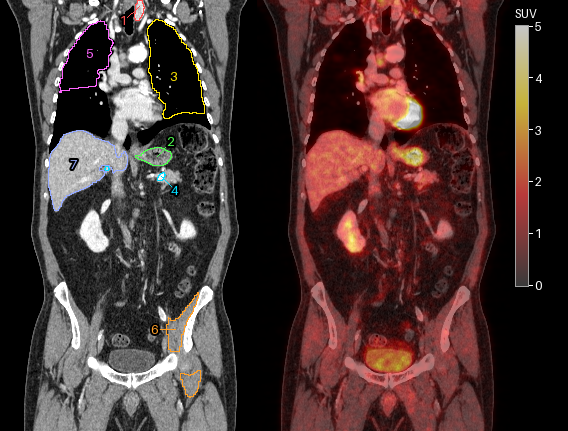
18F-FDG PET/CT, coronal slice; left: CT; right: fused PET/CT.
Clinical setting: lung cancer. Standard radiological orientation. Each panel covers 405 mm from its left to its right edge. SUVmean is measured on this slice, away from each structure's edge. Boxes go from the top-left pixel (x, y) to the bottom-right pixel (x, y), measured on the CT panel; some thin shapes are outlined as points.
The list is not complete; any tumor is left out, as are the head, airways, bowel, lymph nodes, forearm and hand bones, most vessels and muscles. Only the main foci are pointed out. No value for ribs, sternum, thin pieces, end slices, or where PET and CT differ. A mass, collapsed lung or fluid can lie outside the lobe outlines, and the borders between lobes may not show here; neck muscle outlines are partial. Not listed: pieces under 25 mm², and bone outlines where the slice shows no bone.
The plane lies in the middle of the trunk.
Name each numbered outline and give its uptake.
1: left thyroid lobe, SUVmean 1.6
2: stomach, SUVmean 3.6
3: left upper lobe, SUVmean 0.4
4: portal and splenic vein
5: right upper lobe, SUVmean 0.4
6: left iliopsoas, SUVmean 0.9
7: liver, SUVmean 1.9
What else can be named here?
Left adrenal gland: (160, 185) to (164, 190)
Urinary bladder: (109, 348) to (153, 371); peak SUV 3.6 in this picture
Left kidney: (176, 219) to (196, 239)
Right kidney: (79, 210) to (108, 252); SUVmean 2.5
Left lower lobe: outline (182, 113) (205, 114) (209, 128) (201, 123) (188, 122) (187, 120) (186, 122) (174, 122) (166, 125) (154, 133) (145, 143) (138, 138) (138, 132) (150, 128) (163, 118) (169, 119); SUVmean 0.8
Right lower lobe: (49, 112) to (110, 150) and (123, 136) to (129, 148); SUVmean 0.3
Right middle lobe: (56, 86) to (108, 115); SUVmean 0.4
Pancreas: (162, 170) to (181, 184); SUVmean 1.8
Myocardium: (147, 106) to (160, 123); peak above SUV 5, the top of the scale
Left atrium: (115, 87) to (151, 120); SUVmean 2.3
Right atrium: (112, 113) to (125, 127); SUVmean 1.3
Aorta: (128, 46) to (146, 62) and (140, 248) to (143, 266); SUVmean 1.5
Left iliac artery: (157, 305) to (165, 319)
Right iliac artery: (98, 329) to (103, 338)
Left external iliac vein: (161, 337) to (165, 351)
Right external iliac or femoral vein: (97, 335) to (104, 351)
Inferior vena cava: (111, 121) to (127, 156) and (111, 171) to (122, 207) and (121, 221) to (131, 249) and (126, 263) to (129, 266); SUVmean 1.2
Pulmonary artery: (113, 73) to (130, 83) and (132, 67) to (144, 77); SUVmean 1.6
Left gluteus medius: (201, 302) to (218, 356); SUVmean 1.0
Right gluteus medius: (44, 310) to (59, 352); SUVmean 1.1
Left gluteus minimus: outline (201, 312) (203, 326) (200, 333) (200, 347) (207, 353) (209, 361) (206, 361) (201, 350) (194, 343) (194, 320); SUVmean 0.8
Right gluteus minimus: (59, 305) to (69, 346); SUVmean 1.0
Right iliopsoas: (70, 299) to (100, 353) and (62, 369) to (81, 389); SUVmean 0.9
Left acetabulum and pubic bone: outline (171, 352) (177, 357) (176, 366) (173, 369) (166, 370) (160, 375) (138, 384) (136, 387) (133, 386) (133, 373) (148, 370) (156, 363) (161, 362); SUVmean 1.2
Left ilium: outline (205, 285) (212, 290) (211, 298) (198, 309) (193, 318) (190, 333) (191, 347) (188, 351) (185, 351) (185, 326) (197, 304) (199, 292) (202, 286); SUVmean 1.1
Right ilium: outline (62, 281) (66, 286) (67, 299) (78, 324) (79, 343) (76, 349) (72, 346) (73, 332) (69, 314) (54, 291) (54, 288); SUVmean 1.0
Right acetabulum and pubic bone: outline (89, 356) (95, 358) (102, 365) (108, 365) (116, 372) (129, 374) (130, 385) (128, 387) (120, 382) (110, 381) (108, 377) (103, 376) (97, 369) (88, 366) (87, 360); SUVmean 1.3
Left clavicle: (161, 0) to (168, 3)
Right clavicle: (89, 0) to (98, 5)
Right ribs: (88, 18) to (97, 23) and (74, 31) to (80, 37) and (63, 48) to (68, 55) and (59, 63) to (62, 69) and (55, 76) to (59, 85) and (53, 93) to (57, 101) and (50, 111) to (55, 122) and (48, 134) to (51, 143) and (45, 159) to (47, 165)
Left ribs: (165, 19) to (174, 24) and (179, 33) to (184, 39) and (191, 48) to (196, 55) and (196, 63) to (200, 71) and (201, 80) to (205, 88) and (203, 97) to (208, 105) and (207, 113) to (212, 122) and (213, 134) to (217, 141) and (218, 157) to (221, 164) and (221, 193) to (222, 199)
Focal uptake in the chest, near the midline, at (120, 59) to (124, 63): peak SUV 3.1 in this picture. A focus of increased uptake lies in the chest, right of the midline, next to the right upper lobe, at (102, 76) to (105, 81); peak SUV 2.9 in this picture.